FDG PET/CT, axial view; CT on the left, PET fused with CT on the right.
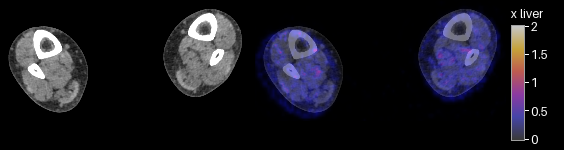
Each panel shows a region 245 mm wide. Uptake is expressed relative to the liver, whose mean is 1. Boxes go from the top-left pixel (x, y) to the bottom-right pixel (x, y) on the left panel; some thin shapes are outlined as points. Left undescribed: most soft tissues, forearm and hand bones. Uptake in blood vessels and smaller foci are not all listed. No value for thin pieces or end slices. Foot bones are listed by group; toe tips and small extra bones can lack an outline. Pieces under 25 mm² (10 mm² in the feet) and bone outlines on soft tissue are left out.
Lower legs.
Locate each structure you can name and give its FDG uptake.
Outlined structures:
Left fibula: (209, 49) to (223, 65)
Right fibula: (28, 63) to (44, 78)
Left tibia: (188, 13) to (217, 41); mean uptake 0.1 times the liver's
Right tibia: (33, 30) to (61, 59); mean uptake 0.1 times the liver's